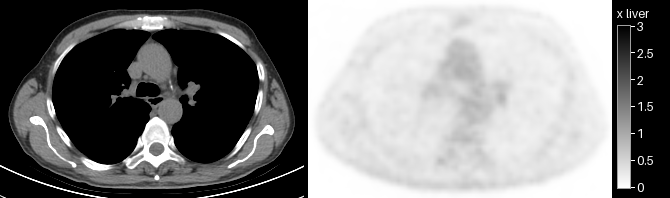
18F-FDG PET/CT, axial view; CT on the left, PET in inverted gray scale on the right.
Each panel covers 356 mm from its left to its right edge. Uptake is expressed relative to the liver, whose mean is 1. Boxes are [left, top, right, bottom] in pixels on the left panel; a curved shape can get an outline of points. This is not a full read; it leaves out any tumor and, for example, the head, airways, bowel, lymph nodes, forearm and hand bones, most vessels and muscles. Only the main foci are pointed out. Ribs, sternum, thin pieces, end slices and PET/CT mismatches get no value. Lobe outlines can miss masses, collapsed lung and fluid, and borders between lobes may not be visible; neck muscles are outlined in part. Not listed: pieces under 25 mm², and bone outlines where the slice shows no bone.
The slice passes through the chest.
| Structure | Location | Uptake |
|---|---|---|
| lower lobe of the left lung | [172, 119, 235, 162] | about 0.2 x liver |
| lower lobe of the right lung | outline 148,105 150,110 147,121 130,153 115,163 94,160 108,153 113,138 122,129 136,123 | - |
| upper lobe of the left lung | [153, 29, 257, 141] | about 0.2 x liver |
| upper lobe of the right lung | [52, 29, 148, 159] | about 0.3 x liver |
| aorta | [139, 43, 171, 78] and [158, 99, 182, 123] | about 0.8 x liver |
| left paraspinal muscles | [161, 161, 184, 176] | about 0.4 x liver |
| right paraspinal muscles | [129, 162, 152, 177] | about 0.4 x liver |
| left scapula | [229, 125, 273, 166] | - |
| right scapula | outline 34,116 38,116 43,120 51,146 63,158 73,162 75,164 74,166 61,158 49,146 46,131 43,126 35,124 30,120 30,118 | - |
| sternum | [139, 17, 166, 29] | - |
| vertebrae (parts of two levels) | [150, 118, 163, 123] and [127, 122, 183, 168] | - |
| right ribs | [54, 46, 71, 72] and [47, 100, 54, 118] and [57, 128, 70, 146] and [133, 138, 141, 153] and [124, 157, 130, 163] and [83, 159, 111, 169] | - |
| left ribs | [221, 33, 242, 47] and [257, 64, 263, 80] and [255, 92, 261, 113] and [230, 129, 249, 156] and [169, 138, 175, 149] | - |